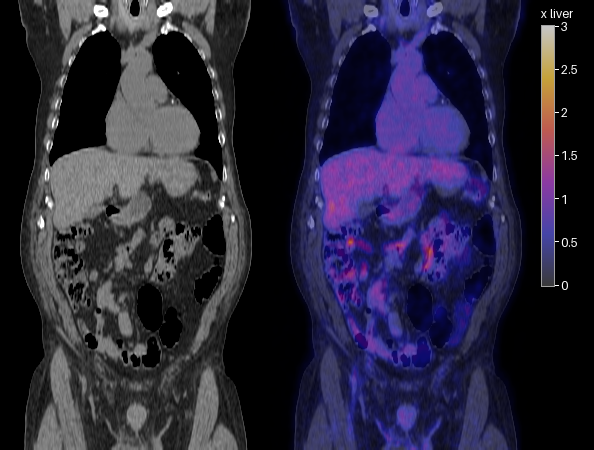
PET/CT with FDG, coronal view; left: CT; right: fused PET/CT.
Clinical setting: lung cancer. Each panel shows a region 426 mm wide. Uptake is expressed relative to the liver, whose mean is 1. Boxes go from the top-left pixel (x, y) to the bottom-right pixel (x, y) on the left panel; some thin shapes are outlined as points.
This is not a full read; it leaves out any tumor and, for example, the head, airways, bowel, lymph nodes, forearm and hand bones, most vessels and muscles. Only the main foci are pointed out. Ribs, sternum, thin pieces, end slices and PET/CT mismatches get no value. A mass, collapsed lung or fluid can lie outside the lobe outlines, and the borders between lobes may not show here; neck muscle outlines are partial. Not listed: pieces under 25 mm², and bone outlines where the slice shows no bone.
The plane lies in the middle of the trunk.
Anatomy and uptake:
- Gallbladder: (86, 206) to (103, 218); mean uptake 0.4 times the liver's
- Liver: (51, 147) to (165, 230); here 1.0 times the whole liver's mean
- Left lower lobe: (210, 159) to (221, 177)
- Right lower lobe: outline (69, 144) (93, 144) (93, 146) (79, 146) (78, 149) (71, 149) (70, 152) (62, 152) (61, 155) (57, 155) (56, 158) (51, 161) (51, 150) (61, 150) (62, 147) (68, 147)
- Right middle lobe: (52, 94) to (112, 149); mean uptake 0.2 times the liver's
- Left upper lobe: (152, 34) to (221, 161); mean uptake 0.2 times the liver's
- Right upper lobe: (64, 31) to (120, 99); mean uptake 0.2 times the liver's
- Stomach: (148, 159) to (197, 196) and (113, 194) to (151, 224); mean uptake 0.9 times the liver's
- Left thyroid lobe: (133, 12) to (144, 27)
- Right thyroid lobe: (119, 0) to (133, 30)
- Myocardium: outline (159, 106) (184, 106) (185, 109) (190, 109) (201, 131) (199, 143) (192, 152) (169, 155) (168, 152) (157, 152) (156, 149) (153, 149) (149, 143) (147, 125) (152, 128) (161, 144) (165, 144) (166, 147) (173, 147) (174, 150) (189, 147) (193, 143) (196, 133) (192, 122) (187, 115) (183, 115) (182, 111) (169, 111) (168, 115) (160, 115); mean uptake 0.6 times the liver's
- Right atrium: (105, 97) to (146, 152); mean uptake 0.8 times the liver's
- Left ventricle: (147, 109) to (195, 149); mean uptake 0.7 times the liver's
- Right ventricle: (142, 141) to (147, 146)
- Aorta: (121, 53) to (152, 118); mean uptake 0.8 times the liver's
- Portal and splenic vein: (108, 191) to (112, 196)
- Pulmonary artery: (145, 75) to (166, 99); mean uptake 0.8 times the liver's
- Left clavicle: (158, 3) to (171, 15)
- Right clavicle: (95, 6) to (107, 18)
- Right ribs: (92, 25) to (105, 33) and (79, 37) to (84, 46) and (69, 56) to (74, 65) and (61, 75) to (66, 86) and (55, 100) to (61, 108) and (52, 119) to (57, 127) and (47, 141) to (51, 149) and (45, 169) to (48, 180)
- Left ribs: (164, 25) to (176, 33) and (185, 34) to (190, 40) and (198, 50) to (204, 58) and (207, 69) to (213, 77) and (213, 91) to (217, 99) and (215, 109) to (220, 121) and (218, 134) to (224, 143) and (223, 166) to (225, 180)